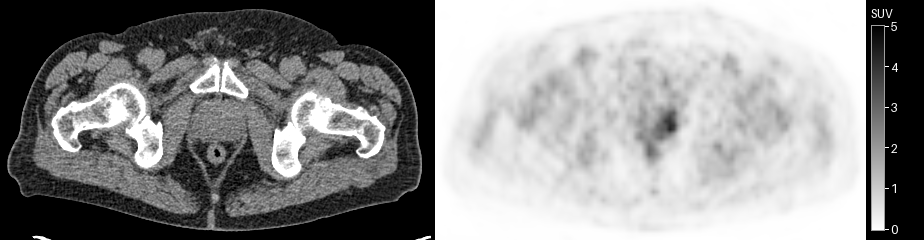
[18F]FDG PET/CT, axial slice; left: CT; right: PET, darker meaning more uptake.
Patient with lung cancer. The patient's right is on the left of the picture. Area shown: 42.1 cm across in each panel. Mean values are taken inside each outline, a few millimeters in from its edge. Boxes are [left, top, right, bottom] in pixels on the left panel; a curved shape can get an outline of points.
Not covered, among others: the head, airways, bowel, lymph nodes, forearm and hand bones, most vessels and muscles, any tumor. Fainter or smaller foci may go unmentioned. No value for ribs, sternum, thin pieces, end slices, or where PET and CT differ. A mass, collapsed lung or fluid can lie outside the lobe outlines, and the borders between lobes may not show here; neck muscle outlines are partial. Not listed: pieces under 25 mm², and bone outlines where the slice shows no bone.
Pelvis.
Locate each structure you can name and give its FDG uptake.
On this slice:
- Left femoral artery: [296, 62, 304, 72]
- Right femoral artery: [139, 49, 150, 61]
- Left femoral vein: [280, 59, 295, 75]
- Right femoral vein: [150, 54, 161, 65]
- Left gluteus maximus: [231, 156, 393, 215]; SUVmean 0.6
- Right gluteus maximus: [39, 146, 193, 212]; SUVmean 0.6
- Left iliopsoas: [310, 68, 347, 101]; SUVmean 1.1
- Right iliopsoas: [97, 57, 132, 81]; SUVmean 0.9
- Left ischium: [271, 123, 304, 178]; SUVmean 1.2
- Left pubic bone: [220, 62, 247, 99]; SUVmean 1.6
- Right ischium: [128, 119, 162, 169]; SUVmean 1.2
- Right pubic bone: [190, 63, 218, 93]; SUVmean 1.3
- Left femur: [291, 91, 385, 157]; SUVmean 1.1
- Right femur: [51, 83, 145, 151]; SUVmean 1.1